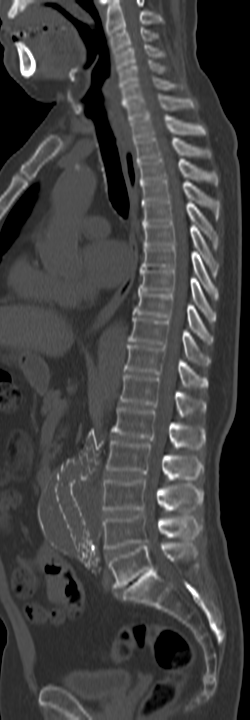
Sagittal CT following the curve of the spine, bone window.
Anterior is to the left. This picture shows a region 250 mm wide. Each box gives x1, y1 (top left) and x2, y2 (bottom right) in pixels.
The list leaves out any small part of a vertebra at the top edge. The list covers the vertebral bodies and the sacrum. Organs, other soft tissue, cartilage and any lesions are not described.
Vertebral bodies, top to bottom:
C2: x1=106 y1=0 x2=125 y2=35 (only partly shown)
C3: x1=111 y1=33 x2=130 y2=49
C4: x1=115 y1=50 x2=134 y2=66
C5: x1=120 y1=68 x2=137 y2=83
C6: x1=123 y1=84 x2=140 y2=100
C7: x1=126 y1=101 x2=146 y2=116
T1: x1=132 y1=120 x2=152 y2=137
T2: x1=137 y1=141 x2=159 y2=158
T3: x1=140 y1=162 x2=164 y2=179
T4: x1=143 y1=183 x2=169 y2=200
T5: x1=144 y1=201 x2=172 y2=221
T6: x1=144 y1=225 x2=175 y2=245
T7: x1=146 y1=249 x2=176 y2=266
T8: x1=143 y1=270 x2=175 y2=290
T9: x1=137 y1=294 x2=173 y2=317
T10: x1=132 y1=318 x2=169 y2=344
T11: x1=128 y1=345 x2=164 y2=371
T12: x1=121 y1=375 x2=159 y2=404
L1: x1=115 y1=408 x2=155 y2=437
L2: x1=107 y1=441 x2=149 y2=470
L3: x1=104 y1=480 x2=145 y2=509
L4: x1=104 y1=516 x2=146 y2=548
L5: x1=110 y1=547 x2=150 y2=586
Sacrum and coccyx: x1=123 y1=567 x2=224 y2=710